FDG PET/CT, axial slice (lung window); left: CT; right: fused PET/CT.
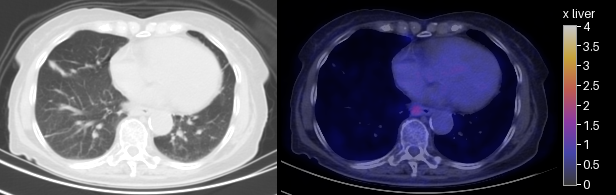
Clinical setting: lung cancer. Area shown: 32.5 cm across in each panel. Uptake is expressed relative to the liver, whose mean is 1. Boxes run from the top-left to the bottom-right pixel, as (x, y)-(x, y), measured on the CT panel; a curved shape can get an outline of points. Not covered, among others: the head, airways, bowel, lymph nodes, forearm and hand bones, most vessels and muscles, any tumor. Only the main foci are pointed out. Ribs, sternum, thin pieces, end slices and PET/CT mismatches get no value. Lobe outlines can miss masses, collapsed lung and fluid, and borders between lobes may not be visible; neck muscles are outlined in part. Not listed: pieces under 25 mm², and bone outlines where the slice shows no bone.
Thoracic level.
[{"structure": "left lower lobe", "location": "(154, 103)-(233, 163)", "uptake": "mean uptake 0.3 times the liver's"}, {"structure": "right lower lobe", "location": "(35, 78)-(128, 160)", "uptake": "mean uptake 0.3 times the liver's"}, {"structure": "right middle lobe", "location": "(38, 30)-(128, 82)", "uptake": "mean uptake 0.2 times the liver's"}, {"structure": "left upper lobe", "location": "outline (187, 30) (201, 33) (224, 53) (235, 76) (233, 107) (212, 102) (221, 91) (223, 71) (216, 55) (198, 38) (187, 33)"}, {"structure": "myocardium", "location": "outline (201, 51) (211, 55) (217, 63) (217, 84) (204, 103) (191, 109) (182, 109) (176, 102) (192, 101) (207, 88) (211, 78) (210, 65) (204, 58) (198, 57) (176, 68) (161, 66) (185, 54)"}, {"structure": "left atrium", "location": "(133, 81)-(175, 103)", "uptake": "mean uptake 0.7 times the liver's"}, {"structure": "right atrium", "location": "(109, 47)-(145, 91)", "uptake": "mean uptake 0.8 times the liver's"}, {"structure": "left ventricle", "location": "(156, 58)-(210, 101)", "uptake": "mean uptake 0.8 times the liver's"}, {"structure": "right ventricle", "location": "(144, 38)-(200, 66)", "uptake": "mean uptake 0.6 times the liver's"}, {"structure": "aorta", "location": "(149, 110)-(172, 133)", "uptake": "mean uptake 0.8 times the liver's"}, {"structure": "left deep back muscles", "location": "(137, 164)-(170, 176)"}, {"structure": "right deep back muscles", "location": "(99, 163)-(128, 174)"}, {"structure": "sternum", "location": "(137, 30)-(149, 36)"}, {"structure": "vertebrae (parts of two levels)", "location": "(109, 121)-(156, 167) and (128, 162)-(135, 175)", "uptake": "mean uptake 0.7 times the liver's"}, {"structure": "right ribs", "location": "(53, 33)-(69, 43) and (36, 53)-(46, 68) and (30, 85)-(35, 104) and (33, 123)-(45, 147) and outline (117, 144) (117, 149) (99, 165) (83, 168) (71, 166) (78, 163) (95, 161) (109, 153)"}, {"structure": "left ribs", "location": "(209, 37)-(226, 52) and (234, 66)-(240, 82) and (233, 97)-(238, 115) and (218, 126)-(233, 150) and (155, 156)-(198, 169)"}]